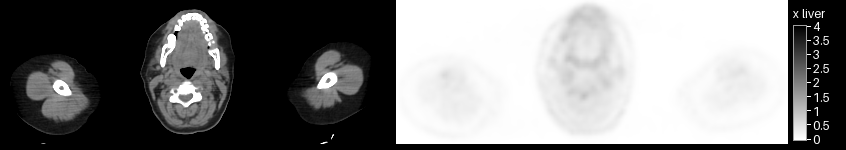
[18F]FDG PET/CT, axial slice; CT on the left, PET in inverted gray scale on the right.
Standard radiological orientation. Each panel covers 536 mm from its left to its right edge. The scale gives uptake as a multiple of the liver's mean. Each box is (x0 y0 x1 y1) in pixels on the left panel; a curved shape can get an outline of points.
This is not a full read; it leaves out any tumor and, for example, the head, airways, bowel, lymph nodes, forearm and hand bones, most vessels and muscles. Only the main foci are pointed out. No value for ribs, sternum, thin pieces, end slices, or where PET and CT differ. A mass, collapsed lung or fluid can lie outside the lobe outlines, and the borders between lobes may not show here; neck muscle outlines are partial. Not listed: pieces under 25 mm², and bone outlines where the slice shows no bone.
Level of the upper cervical spine.
Structures:
- Left humerus: (318 73 336 87); mean uptake 0.2 times the liver's
- Right humerus: (53 80 70 94); mean uptake 0.3 times the liver's
- Cervical vertebra: (170 84 200 106)